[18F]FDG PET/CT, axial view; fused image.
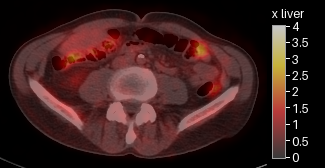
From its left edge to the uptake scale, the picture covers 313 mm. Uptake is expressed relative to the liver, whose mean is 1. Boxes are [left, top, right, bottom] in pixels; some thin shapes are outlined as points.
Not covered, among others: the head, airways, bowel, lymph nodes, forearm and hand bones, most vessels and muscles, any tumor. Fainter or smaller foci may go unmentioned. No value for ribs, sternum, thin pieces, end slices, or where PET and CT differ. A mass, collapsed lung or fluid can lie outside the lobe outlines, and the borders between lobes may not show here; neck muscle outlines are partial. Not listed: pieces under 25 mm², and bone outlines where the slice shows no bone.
Lower abdomen, at the iliac crests.
Structures:
Liver: [59, 29, 105, 53]; mean uptake on this slice 1.0 times the whole liver's mean
Left common iliac artery: [137, 55, 145, 63]
Right common iliac artery: [126, 50, 135, 59]
Inferior vena cava: [114, 58, 128, 65]
Left deep back muscles: [138, 121, 174, 153]; mean uptake 0.5 times the liver's
Right deep back muscles: [85, 118, 124, 150]; mean uptake 0.5 times the liver's
Left psoas: [159, 75, 185, 103]; mean uptake 0.3 times the liver's
Right psoas: [79, 69, 109, 102]; mean uptake 0.5 times the liver's
Left ilium: outline 233,87 237,87 237,90 231,100 211,114 178,130 184,118; mean uptake 0.8 times the liver's
Right ilium: outline 30,79 70,108 81,121 81,128 46,104 32,89; mean uptake 0.9 times the liver's
Vertebrae (parts of two levels): [124, 67, 156, 98] and [117, 96, 127, 98] and [107, 102, 121, 119] and [142, 104, 155, 120] and [111, 110, 125, 122] and [136, 110, 150, 124] and [126, 123, 135, 142]
There is also increased uptake at [197, 45, 204, 54] (peak uptake 2.4 times the liver's mean), outside the named organs. Uptake is also increased at [69, 55, 76, 60] (peak uptake 2.4 times the liver's mean).